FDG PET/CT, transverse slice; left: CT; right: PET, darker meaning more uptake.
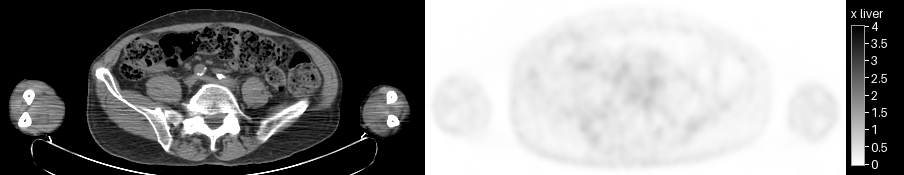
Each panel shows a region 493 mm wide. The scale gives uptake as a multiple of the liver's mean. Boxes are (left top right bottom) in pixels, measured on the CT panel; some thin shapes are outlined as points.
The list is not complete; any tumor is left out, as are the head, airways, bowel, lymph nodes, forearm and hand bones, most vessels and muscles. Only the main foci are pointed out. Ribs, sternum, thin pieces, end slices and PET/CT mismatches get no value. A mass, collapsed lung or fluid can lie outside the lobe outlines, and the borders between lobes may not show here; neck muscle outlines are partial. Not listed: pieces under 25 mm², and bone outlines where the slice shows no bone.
Pelvic level.
Outlined structures:
- Right common iliac artery: (194 64 206 75)
- Left iliac vein: (202 76 231 86)
- Right iliac vein: (185 75 196 85)
- Left deep back muscles: (219 135 254 158); mean uptake 0.3 times the liver's
- Right deep back muscles: (174 135 207 159); mean uptake 0.4 times the liver's
- Right gluteus medius: outline 101,89 142,117 150,125 154,136 148,138 130,131 110,117 99,98; mean uptake 0.3 times the liver's
- Left psoas: (241 79 267 106); mean uptake 0.2 times the liver's
- Right iliopsoas: (120 76 180 107); mean uptake 0.3 times the liver's
- Left ilium: outline 301,101 307,103 302,113 283,123 265,140 260,138 264,121; mean uptake 0.5 times the liver's
- Right ilium: outline 101,67 109,72 123,97 147,109 160,109 171,138 168,150 158,141 148,119 115,97 96,76 96,69; mean uptake 0.6 times the liver's
- Sacrum: (164 111 180 124)
- Vertebra: (188 85 248 118) and outline 227,118 235,132 228,131 219,135 214,141 213,149 211,139 205,133 189,132 197,121 201,121 204,126 214,131 221,127; mean uptake 0.7 times the liver's